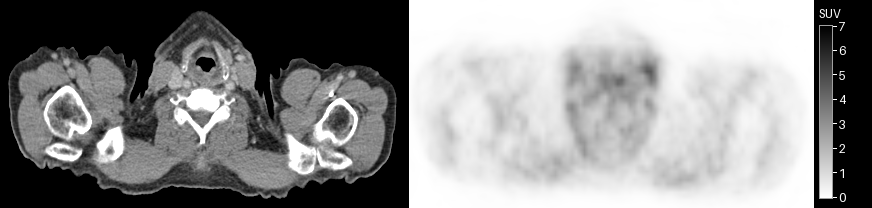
18F-FDG PET/CT, axial view; left: CT; right: PET, darker meaning more uptake.
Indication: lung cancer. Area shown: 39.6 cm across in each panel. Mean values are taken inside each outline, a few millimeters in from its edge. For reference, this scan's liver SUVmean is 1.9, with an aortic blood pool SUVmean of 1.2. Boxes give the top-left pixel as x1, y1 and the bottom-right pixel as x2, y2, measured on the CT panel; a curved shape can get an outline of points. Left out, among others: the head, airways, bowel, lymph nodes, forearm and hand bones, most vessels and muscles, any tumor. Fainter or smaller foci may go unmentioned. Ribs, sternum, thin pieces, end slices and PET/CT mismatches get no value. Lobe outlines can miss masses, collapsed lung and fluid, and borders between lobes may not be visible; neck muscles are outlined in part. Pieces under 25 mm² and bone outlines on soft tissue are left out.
The slice passes through the middle of the neck.
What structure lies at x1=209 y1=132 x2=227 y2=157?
Left paraspinal muscles (part), mean SUV 1.9.
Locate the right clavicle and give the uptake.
At x1=96 y1=128 x2=123 y2=160; mean SUV 1.1.
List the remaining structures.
Cervical vertebrae (parts of two levels): x1=171 y1=89 x2=234 y2=108 and outline 223,106 228,107 228,117 217,120 208,129 204,143 200,143 200,135 188,120 178,123 174,115 175,109 184,110 195,124 204,127; mean SUV 2.2
Right humerus: x1=44 y1=86 x2=91 y2=141; mean SUV 0.6
Left clavicle: x1=287 y1=136 x2=316 y2=172; mean SUV 1.4
Right scapula: x1=46 y1=141 x2=80 y2=160; mean SUV 0.6
Right paraspinal muscles (part): x1=169 y1=133 x2=191 y2=155; mean SUV 2.1
Left scapula: x1=317 y1=143 x2=346 y2=168; mean SUV 0.6
Left humerus: x1=314 y1=98 x2=357 y2=147; mean SUV 0.5
Increased uptake in the middle of the neck, left of the midline, next to the spine covers x1=179 y1=59 x2=247 y2=97 (SUV up to 4.6 here). There is a focus of increased uptake in the middle of the neck, right of the midline, in front of the spine (SUV up to 3.3 here), at x1=160 y1=61 x2=175 y2=85. A focus of increased uptake lies in the middle of the neck, right of the midline, beside the spine, at x1=158 y1=102 x2=168 y2=123; SUV up to 3.2 here. Focal uptake in the middle of the neck, left of the midline, next to the spine, at x1=218 y1=96 x2=225 y2=105: SUV up to 2.9 here. Focal uptake in the middle of the neck, left of the midline, beside the spine, at x1=237 y1=100 x2=242 y2=108: SUV up to 2.8 here. Uptake next to a vertebra can come from degenerative change or muscle, though infection, inflammation or a tumor can look alike.